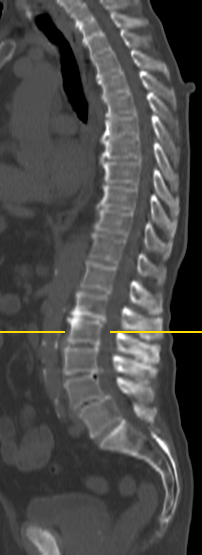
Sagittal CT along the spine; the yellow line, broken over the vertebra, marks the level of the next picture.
The slice is at L3.
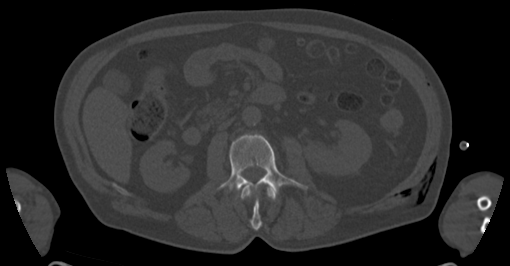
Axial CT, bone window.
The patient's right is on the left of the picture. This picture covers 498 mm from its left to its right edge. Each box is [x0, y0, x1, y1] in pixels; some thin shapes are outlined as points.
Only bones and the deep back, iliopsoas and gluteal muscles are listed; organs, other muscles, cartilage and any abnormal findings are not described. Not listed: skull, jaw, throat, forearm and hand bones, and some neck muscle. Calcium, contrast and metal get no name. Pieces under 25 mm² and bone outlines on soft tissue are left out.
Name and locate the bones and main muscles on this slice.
Anatomy:
Part of L2: [251, 202, 260, 229] and [241, 185, 250, 196] and [268, 188, 274, 196]
L3 vertebra: [220, 134, 307, 192]
Right 12th rib: [112, 183, 128, 193]
Left deep back muscles: [264, 190, 333, 236]
Right deep back muscles: [181, 194, 248, 238]
Left psoas: [283, 137, 308, 176]
Right psoas: [208, 136, 225, 179]